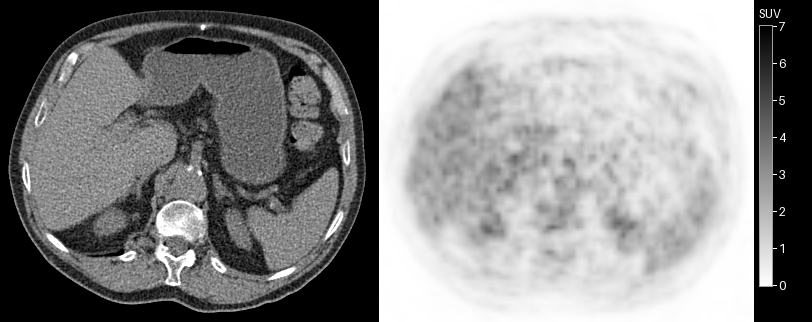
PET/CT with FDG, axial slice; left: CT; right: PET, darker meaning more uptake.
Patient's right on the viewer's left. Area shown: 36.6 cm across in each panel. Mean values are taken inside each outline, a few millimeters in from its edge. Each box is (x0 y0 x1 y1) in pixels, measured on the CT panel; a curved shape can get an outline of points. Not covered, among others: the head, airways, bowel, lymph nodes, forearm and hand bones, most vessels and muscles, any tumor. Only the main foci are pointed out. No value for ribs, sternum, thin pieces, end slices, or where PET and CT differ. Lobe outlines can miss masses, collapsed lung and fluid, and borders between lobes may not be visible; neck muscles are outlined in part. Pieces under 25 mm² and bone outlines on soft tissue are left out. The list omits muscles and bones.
The slice passes through the abdomen.
On this slice:
- Left adrenal: (214 176 231 199)
- Right adrenal: (123 176 148 199)
- Left kidney: (226 211 246 245); mean SUV 2.8
- Right kidney: (95 209 123 233); mean SUV 3.1
- Liver: (30 48 176 230); mean SUV 2.4
- Spleen: (247 168 337 269); mean SUV 1.9
- Stomach with its contents: (143 37 286 184); mean SUV 0.9
- Aorta: (174 169 205 199); mean SUV 2.4
- IVC: (135 157 160 176); mean SUV 2.7
- Portal or splenic vein: (114 117 133 130) and (271 197 279 207)